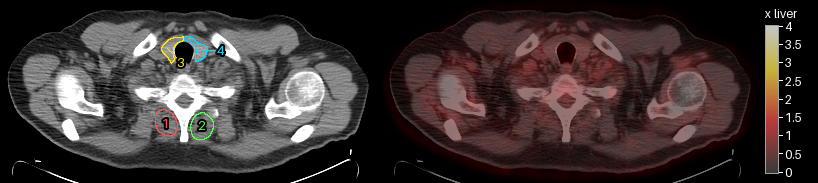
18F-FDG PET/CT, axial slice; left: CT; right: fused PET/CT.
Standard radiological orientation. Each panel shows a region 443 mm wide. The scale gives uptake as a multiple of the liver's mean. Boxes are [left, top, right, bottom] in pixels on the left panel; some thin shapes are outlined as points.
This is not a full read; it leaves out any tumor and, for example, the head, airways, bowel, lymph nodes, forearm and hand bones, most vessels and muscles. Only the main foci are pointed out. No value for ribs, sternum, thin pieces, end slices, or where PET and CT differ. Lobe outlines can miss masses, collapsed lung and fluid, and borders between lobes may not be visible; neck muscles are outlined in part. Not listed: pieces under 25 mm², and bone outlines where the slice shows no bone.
The slice passes through the thoracic inlet.
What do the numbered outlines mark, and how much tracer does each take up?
1: right deep back muscles, mean uptake 0.4 times the liver's
2: left deep back muscles, mean uptake 0.4 times the liver's
3: right thyroid lobe
4: left thyroid lobe
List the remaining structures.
Left clavicle: [213, 35, 240, 61]; mean uptake 0.3 times the liver's
Right clavicle: [133, 35, 154, 57]
Left humerus: [285, 71, 323, 114]; mean uptake 0.2 times the liver's
Right humerus: [54, 71, 83, 101]
Left scapula: [266, 98, 299, 118] and [293, 125, 314, 140]; mean uptake 0.4 times the liver's
Right scapula: [60, 95, 102, 115] and [61, 120, 77, 139]; mean uptake 0.5 times the liver's
Vertebrae (parts of three levels): [174, 75, 192, 82] and outline 191,83 209,101 197,108 188,119 187,139 181,141 182,131 176,114 165,103 156,100 168,94 173,84 and [211, 109, 217, 116]
Right rib: [136, 88, 167, 100]
Left rib: [198, 85, 233, 98]